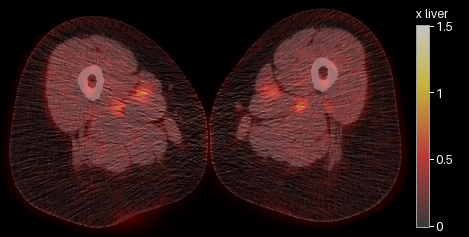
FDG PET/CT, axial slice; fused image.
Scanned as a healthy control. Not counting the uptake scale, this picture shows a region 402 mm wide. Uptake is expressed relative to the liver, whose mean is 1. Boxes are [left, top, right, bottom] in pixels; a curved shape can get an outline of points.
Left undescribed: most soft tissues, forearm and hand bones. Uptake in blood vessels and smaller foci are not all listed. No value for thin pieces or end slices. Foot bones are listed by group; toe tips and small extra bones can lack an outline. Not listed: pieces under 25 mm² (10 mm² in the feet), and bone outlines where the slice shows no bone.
The slice passes through the thighs.
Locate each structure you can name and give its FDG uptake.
[{"structure": "left femur", "location": "[311, 57, 337, 91]", "uptake": "mean uptake 0.2 times the liver's"}, {"structure": "right femur", "location": "[78, 65, 103, 100]", "uptake": "mean uptake 0.3 times the liver's"}]